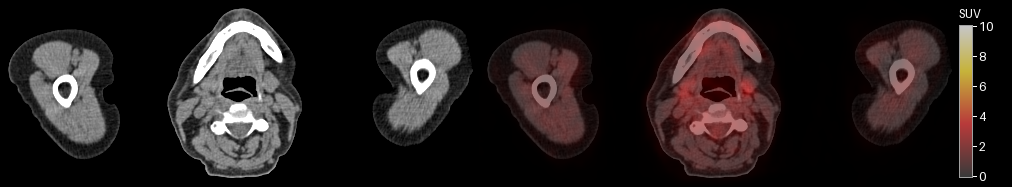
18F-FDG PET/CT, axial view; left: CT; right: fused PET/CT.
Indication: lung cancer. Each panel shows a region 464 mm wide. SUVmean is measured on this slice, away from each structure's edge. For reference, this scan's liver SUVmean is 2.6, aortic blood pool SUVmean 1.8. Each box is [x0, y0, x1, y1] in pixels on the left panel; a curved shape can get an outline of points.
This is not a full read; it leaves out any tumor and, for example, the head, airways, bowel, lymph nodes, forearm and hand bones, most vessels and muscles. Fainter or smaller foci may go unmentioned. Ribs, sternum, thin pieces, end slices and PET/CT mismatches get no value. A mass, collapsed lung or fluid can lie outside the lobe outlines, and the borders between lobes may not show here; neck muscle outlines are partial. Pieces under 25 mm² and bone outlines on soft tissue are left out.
Level of the middle cervical spine.
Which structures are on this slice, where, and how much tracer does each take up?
Anatomy and uptake:
- Left humerus: [410, 59, 435, 94]; SUVmean 1.0
- Right humerus: [53, 75, 77, 107]; SUVmean 0.8
- Cervical vertebrae (parts of two levels): [231, 103, 245, 112] and outline 249,111 255,122 260,119 265,120 266,128 254,128 247,133 254,122 242,119 224,122 228,132 221,130 215,133 211,128 212,123 223,121 224,113 230,114 234,119 243,119